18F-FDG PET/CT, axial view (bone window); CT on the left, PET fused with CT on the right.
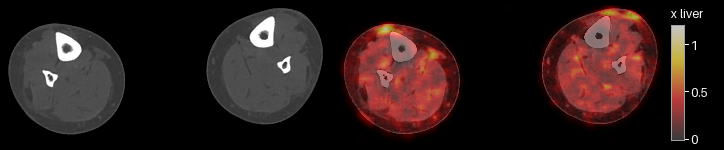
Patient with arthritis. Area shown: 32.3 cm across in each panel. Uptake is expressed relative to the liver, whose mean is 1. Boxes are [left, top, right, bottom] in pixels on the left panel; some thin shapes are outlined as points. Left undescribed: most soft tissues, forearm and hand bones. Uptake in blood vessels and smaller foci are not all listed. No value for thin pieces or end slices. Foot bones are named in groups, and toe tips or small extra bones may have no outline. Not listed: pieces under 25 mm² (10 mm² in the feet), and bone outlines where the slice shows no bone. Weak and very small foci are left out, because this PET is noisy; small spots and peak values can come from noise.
Lower legs.
Left fibula: [277, 56, 292, 73]. The right fibula is at [42, 69, 57, 87]. Left tibia [250, 16, 276, 48]: mean uptake 0.1 times the liver's. The right tibia is at [54, 31, 81, 62], mean uptake 0.1 times the liver's.